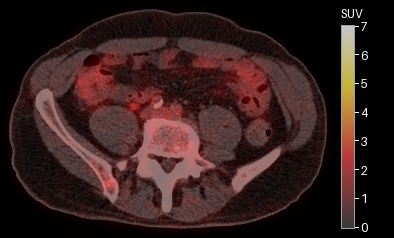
PET/CT with FDG, axial view; fused image.
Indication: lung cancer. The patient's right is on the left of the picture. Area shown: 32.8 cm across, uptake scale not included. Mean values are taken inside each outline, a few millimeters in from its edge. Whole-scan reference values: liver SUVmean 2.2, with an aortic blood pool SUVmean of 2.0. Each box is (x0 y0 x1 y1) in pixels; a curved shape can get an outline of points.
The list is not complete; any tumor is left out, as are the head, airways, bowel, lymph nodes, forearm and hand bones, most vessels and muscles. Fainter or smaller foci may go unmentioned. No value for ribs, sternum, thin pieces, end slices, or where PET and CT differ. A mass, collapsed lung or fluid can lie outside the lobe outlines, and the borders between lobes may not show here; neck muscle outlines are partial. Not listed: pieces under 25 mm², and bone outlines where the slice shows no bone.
Pelvis.
Left common iliac artery: (170 102 183 114). The right common iliac artery is at (152 96 162 107). Left common iliac vein at (156 107 172 115). Right common iliac vein at (141 107 155 118). Left deep back muscles, (175 181 226 218), SUVmean 0.6. Right deep back muscles, (121 178 160 215), SUVmean 0.6. Right gluteus medius outline 36,118 45,122 94,171 97,187 73,174 50,152 39,135: SUVmean 0.5. The left psoas is at (199 107 238 158), SUVmean 0.6. Right psoas, (90 107 138 149), SUVmean 0.6. Right iliacus at outline 61,116 82,136 85,136 97,148 98,152 90,150 76,141 62,123. Left ilium outline 277,147 281,147 279,156 239,191 234,191 231,183 237,170 261,160: SUVmean 1.0. Right ilium outline 45,87 52,92 55,113 69,136 109,164 110,175 118,190 113,202 104,194 104,187 94,170 39,113 36,95: SUVmean 1.1. The sacrum is at (116 161 126 169). Vertebra (131 120 213 211): SUVmean 1.3.